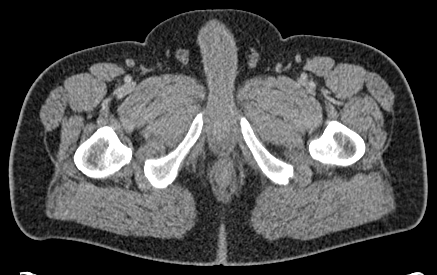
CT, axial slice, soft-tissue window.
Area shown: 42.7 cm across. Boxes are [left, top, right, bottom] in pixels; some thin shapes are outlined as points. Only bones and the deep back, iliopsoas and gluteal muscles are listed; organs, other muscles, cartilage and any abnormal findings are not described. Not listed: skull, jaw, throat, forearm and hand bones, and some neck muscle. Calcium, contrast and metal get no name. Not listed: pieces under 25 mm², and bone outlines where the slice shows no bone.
The slice passes through the pelvis.
The left ischiopubic ramus and ischium are at outline 242,117 262,147 275,159 293,168 293,175 285,184 272,181 252,155 243,138. The right ischiopubic ramus and ischium are at outline 197,114 201,114 201,130 179,162 175,178 164,187 151,184 145,175 146,160 162,159 175,151. Left femur at [309, 121, 364, 165]. The right femur is at [74, 126, 131, 177]. Left gluteus maximus: [255, 175, 389, 236]. The right gluteus maximus is at [56, 184, 194, 236]. The right iliopsoas muscle is at [101, 115, 109, 122].